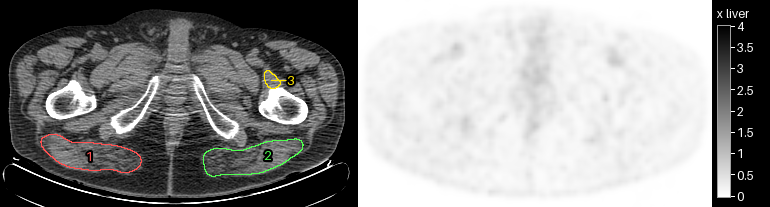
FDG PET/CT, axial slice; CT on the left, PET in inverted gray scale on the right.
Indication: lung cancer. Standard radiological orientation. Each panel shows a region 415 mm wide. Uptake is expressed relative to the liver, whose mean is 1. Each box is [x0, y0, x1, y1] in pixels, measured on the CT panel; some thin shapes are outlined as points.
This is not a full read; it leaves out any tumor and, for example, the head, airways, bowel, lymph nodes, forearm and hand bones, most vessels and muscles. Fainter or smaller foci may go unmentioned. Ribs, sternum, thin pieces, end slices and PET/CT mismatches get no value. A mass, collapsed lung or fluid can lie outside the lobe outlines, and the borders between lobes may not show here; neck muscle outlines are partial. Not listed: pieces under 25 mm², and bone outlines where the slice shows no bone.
The slice passes through the pelvis.
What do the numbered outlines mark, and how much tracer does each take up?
1: right gluteus maximus, mean uptake 0.3 times the liver's
2: left gluteus maximus, mean uptake 0.2 times the liver's
3: left iliopsoas
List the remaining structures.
Right iliopsoas: [76, 73, 82, 81]
Left inferior pubic (ischiopubic) ramus and ischium: outline 192,76 198,78 210,103 237,123 238,130 233,137 225,138 212,127 192,86; mean uptake 0.1 times the liver's
Right inferior pubic (ischiopubic) ramus and ischium: outline 155,76 159,77 159,83 143,114 131,129 117,133 111,125 111,118 133,106; mean uptake 0.2 times the liver's
Left femur: [259, 87, 307, 124]; mean uptake 0.2 times the liver's
Right femur: [45, 81, 95, 119]; mean uptake 0.2 times the liver's